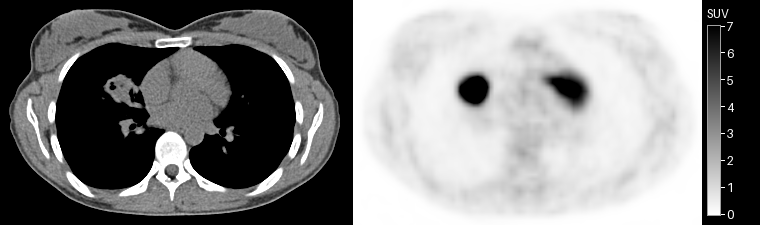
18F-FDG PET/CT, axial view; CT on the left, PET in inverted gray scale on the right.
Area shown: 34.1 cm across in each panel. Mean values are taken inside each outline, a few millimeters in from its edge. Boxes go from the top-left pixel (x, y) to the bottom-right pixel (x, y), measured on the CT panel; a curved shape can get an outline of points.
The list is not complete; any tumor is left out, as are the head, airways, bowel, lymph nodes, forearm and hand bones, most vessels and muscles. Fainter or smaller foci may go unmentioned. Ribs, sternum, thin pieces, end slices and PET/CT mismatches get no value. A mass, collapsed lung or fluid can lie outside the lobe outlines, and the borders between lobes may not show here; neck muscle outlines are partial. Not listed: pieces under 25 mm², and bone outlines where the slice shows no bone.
Thoracic level.
| Structure | Location | Uptake |
|---|---|---|
| left lower lobe | (189, 118) to (293, 188) | SUVmean about 0.5 |
| right lower lobe | (55, 108) to (163, 189) | SUVmean about 0.4 |
| right middle lobe | (57, 53) to (160, 117) and (135, 93) to (142, 101) | SUVmean about 0.4 |
| left upper lobe | (197, 45) to (294, 127) | SUVmean about 0.4 |
| right upper lobe | (90, 44) to (174, 58) | - |
| myocardium | (200, 78) to (222, 101) | over SUV 7, where the scale ends |
| left atrium | (154, 99) to (211, 126) | SUVmean about 1.3 |
| right atrium | (141, 64) to (170, 103) | SUVmean about 1.1 |
| right ventricle | (172, 52) to (217, 80) | SUVmean about 1.7 |
| aorta | (184, 125) to (203, 146) and (172, 85) to (185, 98) | SUVmean about 1.2 |
| left deep back muscles | (177, 184) to (216, 206) | SUVmean about 1.1 |
| right deep back muscles | (140, 184) to (168, 206) | SUVmean about 1.2 |
| left scapula | outline (320, 106) (322, 107) (322, 119) (312, 136) (307, 155) (302, 161) (307, 145) (307, 134) | - |
| right scapula | (27, 101) to (47, 156) | - |
| sternum | (156, 37) to (190, 47) | - |
| vertebrae (parts of two levels) | (155, 133) to (188, 178) and (160, 178) to (188, 197) | - |
| right ribs | (60, 56) to (76, 80) and (49, 102) to (54, 121) and (52, 136) to (62, 161) and (121, 162) to (157, 194) and (67, 173) to (93, 197) | - |
| left ribs | (275, 58) to (293, 81) and (295, 102) to (302, 123) and (289, 136) to (299, 158) and outline (187, 160) (201, 177) (219, 185) (222, 187) (222, 191) (208, 189) (200, 185) (186, 170) (185, 162) and (247, 169) to (280, 195) | - |
A focus of increased uptake lies in the right lung field, in or next to the right middle lobe, at (104, 72) to (134, 107); peak over SUV 7, where the scale ends.